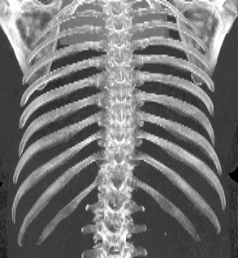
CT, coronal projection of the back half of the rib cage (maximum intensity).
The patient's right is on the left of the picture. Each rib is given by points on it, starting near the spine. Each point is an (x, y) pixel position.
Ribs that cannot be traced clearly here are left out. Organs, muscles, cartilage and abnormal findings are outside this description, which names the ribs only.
Right 2nd rib: (85, 3)
Left 2nd rib: (164, 3)
Right 3rd rib: (87, 13)
Left 3rd rib: (145, 11) (166, 12)
Right 4th rib: (89, 28) (69, 32)
Left 4th rib: (147, 24) (168, 25)
Right 5th rib: (90, 45) (69, 51)
Left 5th rib: (148, 41) (169, 42)
Right 6th rib: (90, 62) (70, 69) (50, 77)
Left 6th rib: (149, 57) (170, 61) (189, 67)
Right 7th rib: (91, 81) (70, 88) (49, 97)
Left 7th rib: (149, 77) (170, 81) (191, 87)
Right 8th rib: (91, 100) (70, 108) (49, 117)
Left 8th rib: (149, 97) (170, 102) (191, 111)
Right 9th rib: (91, 119) (69, 132) (48, 141)
Left 9th rib: (149, 117) (170, 126) (190, 134)
Right 10th rib: (89, 139) (68, 154) (46, 168)
Left 10th rib: (148, 136) (168, 147) (188, 158)
Right 11th rib: (88, 160) (66, 177) (43, 199)
Left 11th rib: (147, 158) (166, 171) (186, 188)
Right 12th rib: (85, 192) (63, 213) (42, 236)
Left 12th rib: (144, 186) (164, 202) (184, 221)